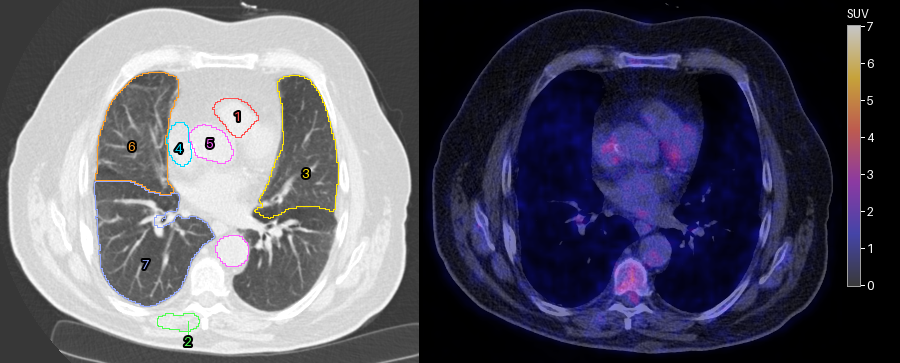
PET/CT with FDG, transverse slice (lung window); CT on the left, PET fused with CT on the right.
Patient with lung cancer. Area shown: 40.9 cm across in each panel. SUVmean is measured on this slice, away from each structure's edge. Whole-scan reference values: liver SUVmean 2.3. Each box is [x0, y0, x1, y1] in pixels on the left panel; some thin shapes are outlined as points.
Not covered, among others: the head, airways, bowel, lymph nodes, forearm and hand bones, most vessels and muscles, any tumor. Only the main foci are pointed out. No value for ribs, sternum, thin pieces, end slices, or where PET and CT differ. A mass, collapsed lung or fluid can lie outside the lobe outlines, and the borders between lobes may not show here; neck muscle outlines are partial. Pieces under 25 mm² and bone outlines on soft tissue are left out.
The slice passes through the chest.
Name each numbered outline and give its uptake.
1: right ventricle, SUVmean about 1.0, below the liver
2: right deep back muscles, SUVmean about 1.0
3: left upper lobe, SUVmean about 0.5, well below the liver
4: right atrium, SUVmean about 1.5, below the liver
5: aorta, SUVmean about 1.5, below the liver
6: right middle lobe, SUVmean about 0.7, well below the liver
7: right lower lobe, SUVmean about 0.6, well below the liver
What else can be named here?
Left lower lobe: [232, 207, 336, 311]; SUVmean about 0.6, well below the liver
Myocardium: [239, 121, 282, 172]; SUVmean about 1.7, below the liver
Left atrium: [189, 169, 247, 214]; SUVmean about 1.3, below the liver
Left deep back muscles: [211, 315, 254, 331]; SUVmean about 0.8
Left scapula: [337, 245, 363, 282]
Right scapula: [52, 207, 70, 248]
Sternum: [196, 53, 252, 67]
Vertebrae (parts of two levels): [192, 259, 224, 295] and [186, 304, 230, 315] and [202, 318, 207, 328]; SUVmean about 2.4
Right ribs: [111, 78, 125, 95] and [80, 156, 87, 195] and [82, 224, 91, 263] and [112, 301, 148, 315]
Left ribs: [315, 76, 335, 124] and [340, 161, 347, 192] and [337, 213, 347, 246] and outline 322,281 324,283 318,294 298,314 284,318 269,318 293,307 and [223, 290, 227, 298]